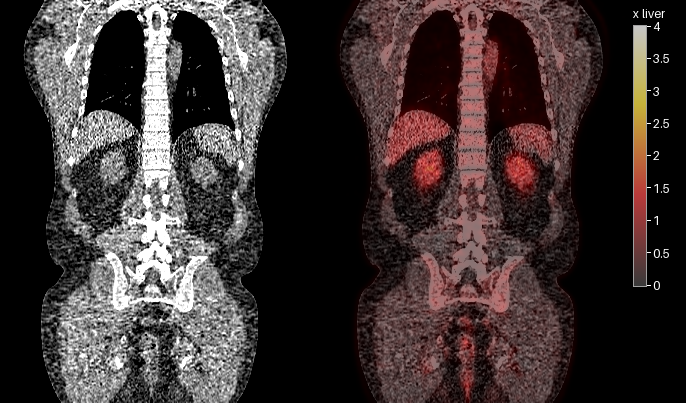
18F-FDG PET/CT, coronal reformat; CT on the left, PET fused with CT on the right.
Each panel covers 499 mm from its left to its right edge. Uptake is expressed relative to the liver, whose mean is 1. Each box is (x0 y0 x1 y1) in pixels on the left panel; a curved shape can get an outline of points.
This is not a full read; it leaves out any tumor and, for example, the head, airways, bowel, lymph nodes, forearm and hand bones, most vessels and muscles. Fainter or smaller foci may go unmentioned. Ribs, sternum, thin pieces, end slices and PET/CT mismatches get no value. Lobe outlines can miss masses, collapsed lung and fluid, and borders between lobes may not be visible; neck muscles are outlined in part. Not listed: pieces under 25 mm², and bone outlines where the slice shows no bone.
The plane lies in the back part of the trunk.
Anatomy and uptake:
Left kidney: (190 158 215 187); about 1.4 x liver
Right kidney: (99 151 124 185); about 1.4 x liver
Liver: (74 111 132 165); here 1.0 times the whole liver's mean
Lower lobe of the left lung: (173 34 233 141); about 0.3 x liver
Lower lobe of the right lung: (85 48 142 131); about 0.3 x liver
Upper lobe of the left lung: (173 13 221 65); about 0.2 x liver
Upper lobe of the right lung: (92 13 142 63); about 0.2 x liver
Spleen: (194 125 235 166); about 0.7 x liver
Aorta: (168 42 182 83); about 0.8 x liver
Left paraspinal muscles: (160 0 171 6)
Right paraspinal muscles: (129 239 140 254) and (139 0 150 8)
Left gluteus maximus: (184 300 241 402); about 0.2 x liver
Right gluteus maximus: (59 287 119 402); about 0.2 x liver
Left gluteus medius: (194 264 222 324); about 0.2 x liver
Right gluteus medius: (89 256 113 314); about 0.2 x liver
Left psoas muscle: (170 170 183 216); about 0.2 x liver
Right psoas muscle: (130 173 141 206); about 0.2 x liver
Left iliac bone: (177 256 207 311); about 0.7 x liver
Left ischium: (179 355 189 370)
Left pelvic bone: (176 339 179 343)
Right iliac bone: (104 254 126 310); about 0.6 x liver
Right ischium: (114 355 121 368)
Right pelvic bone: (120 337 123 342)
Sacrum: (125 267 183 307); about 0.6 x liver
Left scapula: outline 214,3 225,4 223,9 224,14 232,22 238,47 246,54 246,63 244,66 239,59 236,49 232,25 227,18 223,17 220,7 and (208 0 212 2)
Right scapula: outline 76,0 80,0 88,6 81,16 77,28 77,44 68,65 65,61 65,53 67,48 76,40 76,28 83,11 83,7
Vertebrae (parts of 16 levels): (136 1 141 6) and (145 4 166 14) and (145 13 152 30) and (160 13 166 30) and (147 31 166 43) and (147 45 166 56) and (147 59 164 69) and (145 73 164 84) and (144 86 166 97) and (145 101 168 113) and (144 116 168 129) and (142 133 168 148) and (142 152 169 168) and (143 171 168 188) and (163 193 168 204) and (143 195 149 206) and outline 146,212 149,212 150,220 155,223 161,219 163,212 170,218 177,218 179,223 178,225 176,223 164,224 162,241 158,239 157,230 154,229 152,239 148,241 145,223 129,223 130,218 140,220 and (141 233 145 242) and (142 233 168 260) and (136 252 141 260) and (165 254 170 263) and (139 261 166 273); about 0.7 x liver
Right ribs: (107 0 130 12) and (137 15 141 20) and (94 26 100 36) and (143 29 147 36) and (89 45 92 52) and (85 60 88 69) and (82 76 86 84) and (81 91 86 99) and (79 106 83 115) and (71 129 76 135) and (69 157 72 163) and (71 189 74 195)
Left ribs: (170 13 175 18) and (208 21 216 31) and (166 28 169 34) and (217 38 222 47) and (222 57 227 65) and (225 73 229 83) and (228 92 232 102) and (231 108 235 118) and (236 129 240 140) and (239 161 241 169) and (232 192 236 198)